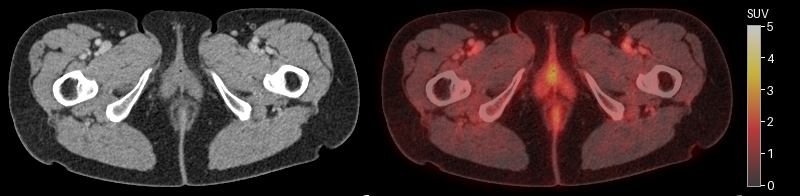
18F-FDG PET/CT, transverse slice; left: CT; right: fused PET/CT.
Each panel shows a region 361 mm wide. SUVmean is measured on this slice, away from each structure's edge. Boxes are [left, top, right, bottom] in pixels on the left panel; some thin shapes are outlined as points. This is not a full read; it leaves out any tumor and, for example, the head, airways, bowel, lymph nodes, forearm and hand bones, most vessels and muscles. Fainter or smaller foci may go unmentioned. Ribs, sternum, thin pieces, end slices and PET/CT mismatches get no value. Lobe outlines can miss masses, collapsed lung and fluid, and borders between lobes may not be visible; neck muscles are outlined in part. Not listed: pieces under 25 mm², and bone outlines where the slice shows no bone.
Pelvic level.
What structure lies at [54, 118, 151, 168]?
Right gluteus maximus, mean SUV 0.7.
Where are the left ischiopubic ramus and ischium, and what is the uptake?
Outline 212,72 232,95 250,106 248,118 241,120 229,108 215,85; mean SUV 1.0.
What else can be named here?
Right femur: [53, 70, 97, 105]; mean SUV 0.7
Right ischiopubic ramus and ischium: outline 148,69 147,80 125,117 116,122 111,120 106,114 109,104 131,92; mean SUV 1.1
Left gluteus maximus: [211, 107, 307, 168]; mean SUV 0.6
Left femur: [264, 65, 308, 97]; mean SUV 0.8